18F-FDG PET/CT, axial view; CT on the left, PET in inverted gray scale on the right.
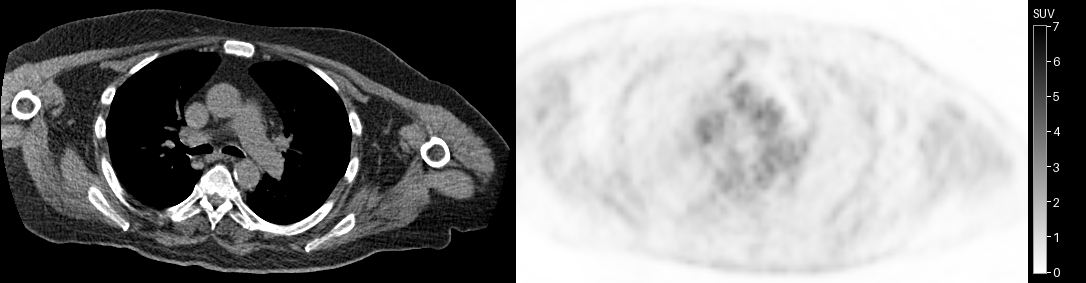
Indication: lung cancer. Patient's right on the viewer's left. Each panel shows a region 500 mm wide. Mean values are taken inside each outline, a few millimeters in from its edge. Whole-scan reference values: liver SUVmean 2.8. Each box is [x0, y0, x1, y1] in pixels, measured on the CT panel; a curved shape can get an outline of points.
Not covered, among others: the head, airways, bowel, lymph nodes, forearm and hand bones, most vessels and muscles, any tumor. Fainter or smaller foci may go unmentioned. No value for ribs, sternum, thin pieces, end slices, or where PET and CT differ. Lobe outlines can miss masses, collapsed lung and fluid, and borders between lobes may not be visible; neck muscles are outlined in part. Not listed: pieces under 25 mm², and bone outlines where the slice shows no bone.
Thoracic level.
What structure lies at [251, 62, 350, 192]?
Upper lobe of the left lung, mean SUV 0.6, well below the liver.
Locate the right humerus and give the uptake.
At [12, 90, 40, 118]; mean SUV 1.2.
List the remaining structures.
Pulmonary artery: [232, 103, 280, 173] and [195, 134, 205, 139]; mean SUV 2.4, similar to the liver
Aorta: [206, 83, 239, 116] and [234, 159, 259, 189]; mean SUV 2.3, below the liver
Right paraspinal muscles: [177, 214, 208, 235]; mean SUV 0.9
Left ribs: [311, 66, 337, 92] and [349, 113, 360, 135] and [345, 159, 357, 182] and outline 237,194 254,214 281,227 307,219 326,203 331,203 331,206 313,226 286,235 250,228 247,218 233,201
Left scapula: outline 350,213 354,214 354,224 349,230 332,235 306,249 310,242 327,234; mean SUV 1.1
Right scapula: outline 92,185 109,206 127,222 125,229 90,200 88,190; mean SUV 1.3
Vertebrae (parts of two levels): [200, 166, 236, 196] and [200, 197, 211, 209] and [218, 200, 231, 209] and [178, 207, 199, 219] and [206, 208, 230, 227] and [232, 213, 248, 227]; mean SUV 2.1
Lower lobe of the left lung: [248, 174, 328, 224]; mean SUV 0.7, well below the liver
Upper lobe of the right lung: [106, 51, 217, 201]; mean SUV 0.7, well below the liver
Sternum: [224, 41, 253, 56]
Lower lobe of the right lung: outline 200,173 182,201 171,206 154,206 144,202 177,190
Right ribs: [129, 54, 156, 73] and [101, 88, 114, 104] and [97, 117, 105, 138] and outline 103,159 110,165 122,191 123,199 133,209 127,207 115,195 104,175 and outline 196,186 200,190 199,198 183,210 177,220 165,214 169,208 189,197
Left humerus: [420, 136, 449, 166]; mean SUV 1.0
Left paraspinal muscles: [218, 219, 250, 242]; mean SUV 0.8